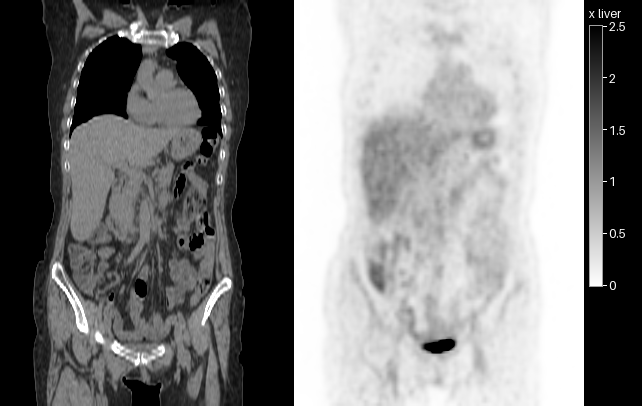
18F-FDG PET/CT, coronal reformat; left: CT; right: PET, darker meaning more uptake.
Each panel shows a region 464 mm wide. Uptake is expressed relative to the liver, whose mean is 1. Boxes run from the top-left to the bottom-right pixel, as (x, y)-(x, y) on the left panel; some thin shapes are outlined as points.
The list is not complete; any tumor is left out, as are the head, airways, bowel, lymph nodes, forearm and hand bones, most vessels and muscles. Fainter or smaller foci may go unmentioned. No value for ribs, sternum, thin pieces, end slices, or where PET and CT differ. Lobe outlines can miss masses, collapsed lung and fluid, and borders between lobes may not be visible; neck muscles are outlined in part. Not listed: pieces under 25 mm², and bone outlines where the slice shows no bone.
The plane lies in the middle of the trunk.
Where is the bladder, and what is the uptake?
At (125, 344)-(158, 352); peak above the display maximum of 2.5 x liver.
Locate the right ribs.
At (100, 37)-(104, 43) and (86, 50)-(91, 55) and (78, 62)-(82, 71) and (73, 81)-(78, 86) and (71, 97)-(75, 105) and (67, 119)-(71, 127) and (64, 141)-(68, 149) and (65, 162)-(69, 171).
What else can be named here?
Left femoral artery: (185, 350)-(189, 361)
Upper lobe of the left lung: (167, 44)-(220, 115); about 0.2 x liver
Left pubis: (141, 347)-(164, 364); about 0.7 x liver
IVC: (129, 219)-(135, 239)
Portal or splenic vein: (111, 162)-(143, 177) and (152, 172)-(156, 174); about 0.8 x liver
Right common iliac artery: (128, 240)-(143, 261)
Left iliac bone: outline (223, 278) (228, 278) (230, 286) (228, 289) (223, 289) (222, 293) (216, 297) (204, 324) (202, 324) (209, 300); about 0.5 x liver
Right external iliac artery: (104, 306)-(107, 314)
Right external iliac or femoral vein: (104, 315)-(110, 333)
Sternum: (135, 28)-(167, 46)
Right ventricle: (150, 100)-(165, 124)
Upper lobe of the right lung: (79, 34)-(140, 86); about 0.2 x liver
Left iliopsoas muscle: (185, 300)-(208, 355); about 0.3 x liver
Heart muscle: outline (172, 87) (183, 87) (184, 91) (189, 91) (197, 100) (200, 115) (194, 124) (166, 124) (161, 118) (158, 108) (159, 100) (162, 99) (166, 91) (171, 91)
Left ventricle: (166, 94)-(195, 121); about 0.7 x liver
Left gluteus minimus: (213, 300)-(223, 324); about 0.2 x liver
Right iliopsoas muscle: outline (73, 287) (76, 293) (88, 300) (89, 303) (93, 303) (94, 306) (100, 306) (102, 330) (92, 330) (86, 318) (86, 312) (74, 293) and (74, 350)-(91, 364); about 0.4 x liver
Right clavicle: (131, 22)-(137, 30)
Pancreas: (117, 178)-(140, 214) and (156, 162)-(173, 186); about 0.6 x liver
Right acetabulum and superior pubic ramus: (95, 331)-(104, 343)
Middle lobe of the right lung: (75, 81)-(129, 108); about 0.3 x liver
Lower lobe of the right lung: outline (75, 106) (119, 106) (120, 109) (126, 112) (126, 118) (123, 115) (111, 115) (110, 111) (106, 111) (105, 115) (92, 115) (86, 121) (75, 124) (70, 133); about 0.4 x liver
Right pubis: outline (114, 340) (124, 350) (132, 350) (133, 353) (138, 353) (138, 364) (134, 364) (129, 358) (125, 358) (124, 355) (114, 352) (111, 346); about 0.6 x liver
Right gluteus medius: (48, 284)-(61, 336); about 0.3 x liver
Stomach with its contents: (171, 128)-(200, 158); about 0.9 x liver
Liver: (70, 116)-(181, 239); mean uptake on this slice 1.0 times the whole liver's mean
Left external iliac or femoral vein: (174, 322)-(184, 358)
Right atrium: (125, 84)-(151, 124); about 0.7 x liver
Left ribs: (195, 44)-(199, 49) and (209, 59)-(213, 65) and (216, 72)-(220, 77) and (220, 87)-(223, 96) and (221, 106)-(225, 115) and (222, 125)-(225, 133) and (220, 150)-(224, 158) and (217, 175)-(222, 183)
Right iliac bone: outline (55, 262) (59, 262) (61, 265) (66, 283) (69, 284) (80, 303) (88, 328) (86, 333) (77, 327) (72, 303) (65, 290) (52, 277) (52, 269); about 0.6 x liver
Pulmonary trunk: (157, 69)-(173, 90); about 0.7 x liver
Lower lobe of the left lung: (198, 116)-(222, 133)
Left external iliac artery: (178, 312)-(184, 327)
Left gluteus medius: (222, 309)-(225, 318)
Aorta: (137, 59)-(159, 96) and (139, 200)-(150, 239); about 0.7 x liver
Right gluteus minimus: (59, 287)-(72, 330); about 0.4 x liver